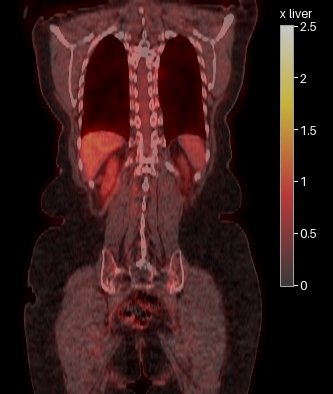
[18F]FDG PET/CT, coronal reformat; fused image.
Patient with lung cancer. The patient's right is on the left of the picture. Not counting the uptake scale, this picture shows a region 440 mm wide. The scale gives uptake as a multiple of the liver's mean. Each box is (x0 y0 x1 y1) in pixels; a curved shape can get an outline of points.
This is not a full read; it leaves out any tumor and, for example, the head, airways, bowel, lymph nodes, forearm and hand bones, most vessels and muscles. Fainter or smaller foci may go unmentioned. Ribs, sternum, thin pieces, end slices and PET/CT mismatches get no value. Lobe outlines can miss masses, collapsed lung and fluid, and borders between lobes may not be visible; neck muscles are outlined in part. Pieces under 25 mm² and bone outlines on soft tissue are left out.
The plane lies in the back part of the trunk.
| Structure | Location | Uptake |
|---|---|---|
| left kidney | (180 156 187 171) | - |
| right kidney | (102 159 116 193) | - |
| liver | (82 131 122 177) | here 1.0 times the whole liver's mean |
| lower lobe of the left lung | (158 53 204 143) | about 0.3 x liver |
| lower lobe of the right lung | (82 63 129 140) | about 0.3 x liver |
| upper lobe of the left lung | (164 34 198 68) | about 0.3 x liver |
| upper lobe of the right lung | (86 34 126 87) | about 0.3 x liver |
| spleen | (177 134 204 168) | about 0.7 x liver |
| left paraspinal muscles | (147 166 178 265) and (146 6 163 46) | about 0.3 x liver |
| right paraspinal muscles | (103 178 141 265) and (122 13 141 43) | about 0.3 x liver |
| left gluteus maximus | (163 269 224 393) | about 0.2 x liver |
| right gluteus maximus | (56 266 112 393) | about 0.3 x liver |
| left gluteus medius | (185 260 191 271) | - |
| right gluteus medius | (97 260 99 268) | - |
| left iliac bone | (169 250 183 290) | about 0.4 x liver |
| right iliac bone | (100 250 116 293) | about 0.4 x liver |
| sacrum | (111 256 171 293) | about 0.3 x liver |
| left scapula | outline 226,16 232,16 232,21 223,37 217,40 213,47 215,53 215,77 213,87 209,90 208,84 213,80 213,47 208,40 200,40 199,37 196,37 194,31 202,34 203,38 212,38 213,41 221,30 | - |
| right scapula | outline 52,25 58,28 67,44 77,44 82,38 88,38 89,34 92,34 89,43 79,43 72,50 70,90 75,100 75,105 72,105 69,90 71,53 68,47 61,43 54,31 51,30 | - |
| vertebrae (parts of 17 levels) | (139 6 142 12) and (142 19 143 24) and (142 31 146 40) and (125 34 130 40) and (158 34 163 40) and (138 41 149 49) and (129 47 158 58) and (132 56 138 68) and (146 59 154 68) and (147 72 151 80) and (133 75 135 80) and (134 88 136 96) and (149 88 151 96) and (149 100 153 108) and (135 103 138 112) and (150 113 156 127) and (135 116 139 127) and (136 131 141 149) and (151 131 157 149) and (136 147 157 174) and (134 169 138 174) and (155 172 157 177) and (142 178 148 190) and (142 197 145 209) and (141 213 144 227) and (140 228 144 243) and (142 244 145 255) | - |
| right ribs | outline 108,28 116,28 116,30 111,30 110,33 106,33 105,37 102,37 101,40 98,40 97,43 95,43 92,49 90,49 88,52 89,47 91,46 93,41 95,41 96,38 99,37 99,34 103,33 103,31 107,31 and (116 31 123 40) and (124 44 129 49) and (128 56 130 65) and (82 59 87 71) and (129 72 132 80) and (79 75 83 87) and (130 84 132 96) and (78 91 82 96) and (130 100 133 108) and (78 103 81 112) and (78 119 80 127) and (130 119 133 124) and (78 138 80 149) and (129 138 134 146) and (124 156 132 165) and (78 159 81 168) and (89 181 92 187) | - |
| left ribs | (166 31 175 37) and (191 41 201 52) and (158 44 163 52) and (198 56 204 68) and (154 56 159 65) and (201 72 205 83) and (153 72 157 83) and (202 88 206 99) and (153 88 157 93) and (155 97 158 105) and (203 106 206 115) and (158 116 162 124) and (205 125 208 133) and (159 138 165 146) and (206 150 209 162) and (166 163 176 174) and (195 172 199 180) | - |